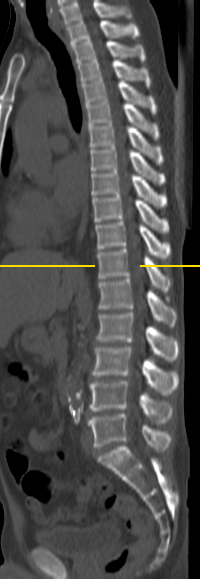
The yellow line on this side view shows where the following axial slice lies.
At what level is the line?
The slice is at T12.
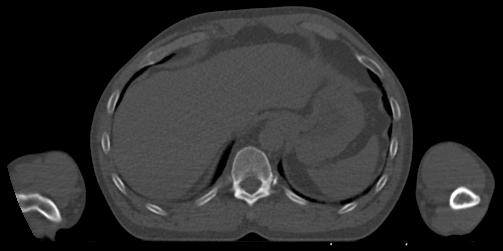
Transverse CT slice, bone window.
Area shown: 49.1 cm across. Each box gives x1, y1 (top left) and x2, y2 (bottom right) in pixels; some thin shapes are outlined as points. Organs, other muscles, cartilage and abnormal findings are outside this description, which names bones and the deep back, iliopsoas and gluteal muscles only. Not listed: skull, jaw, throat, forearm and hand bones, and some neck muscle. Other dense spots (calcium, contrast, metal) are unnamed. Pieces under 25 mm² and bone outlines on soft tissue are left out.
[{"structure": "T12 vertebra", "location": "x1=231 y1=147 x2=271 y2=206"}, {"structure": "left 7th rib", "location": "x1=355 y1=54 x2=382 y2=75"}, {"structure": "left 8th rib", "location": "x1=391 y1=97 x2=399 y2=118"}, {"structure": "left 9th rib", "location": "x1=391 y1=137 x2=397 y2=156"}, {"structure": "left 10th rib", "location": "x1=375 y1=174 x2=387 y2=190"}, {"structure": "left 11th rib", "location": "x1=338 y1=202 x2=356 y2=212"}, {"structure": "left 12th rib", "location": "x1=285 y1=189 x2=307 y2=204 and x1=273 y1=177 x2=277 y2=184"}, {"structure": "right 7th rib", "location": "x1=143 y1=53 x2=154 y2=64"}, {"structure": "right 8th rib", "location": "x1=107 y1=90 x2=119 y2=112"}, {"structure": "right 9th rib", "location": "x1=101 y1=131 x2=108 y2=152"}, {"structure": "right 10th rib", "location": "x1=112 y1=173 x2=125 y2=193"}, {"structure": "right 11th rib", "location": "x1=146 y1=204 x2=165 y2=213"}, {"structure": "right 12th rib", "location": "x1=195 y1=187 x2=218 y2=206"}, {"structure": "left humerus", "location": "x1=449 y1=186 x2=480 y2=210"}, {"structure": "right humerus", "location": "x1=16 y1=193 x2=62 y2=222"}, {"structure": "left deep back muscles", "location": "x1=257 y1=199 x2=327 y2=229"}, {"structure": "right deep back muscles", "location": "x1=178 y1=199 x2=245 y2=227"}]